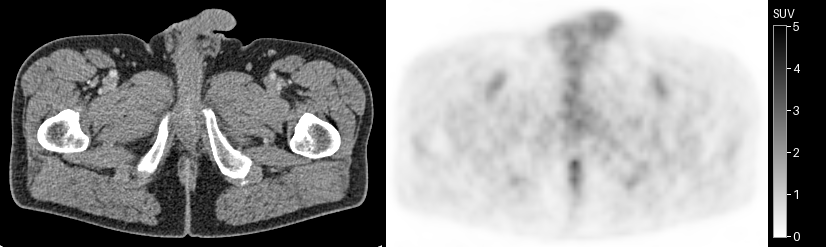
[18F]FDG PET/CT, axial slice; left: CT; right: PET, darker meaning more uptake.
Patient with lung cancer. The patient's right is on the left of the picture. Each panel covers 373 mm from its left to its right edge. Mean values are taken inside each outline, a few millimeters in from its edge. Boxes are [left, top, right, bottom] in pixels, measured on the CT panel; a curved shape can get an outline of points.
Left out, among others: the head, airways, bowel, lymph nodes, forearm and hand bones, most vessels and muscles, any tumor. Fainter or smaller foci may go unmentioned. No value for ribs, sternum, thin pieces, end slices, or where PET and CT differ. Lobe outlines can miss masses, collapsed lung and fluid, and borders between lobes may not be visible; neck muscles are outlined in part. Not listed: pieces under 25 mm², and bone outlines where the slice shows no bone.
The slice passes through the pelvis.
The left gluteus maximus is at [218, 165, 345, 223], SUVmean 0.6. Right gluteus maximus, [34, 159, 157, 221], SUVmean 0.6. Left iliopsoas: [295, 107, 302, 112]. The left inferior pubic (ischiopubic) ramus and ischium are at outline 205,108 213,111 217,129 227,143 250,159 244,178 229,177 218,167 203,113, SUVmean 1.0. The right inferior pubic (ischiopubic) ramus and ischium are at outline 168,114 167,138 156,167 151,172 138,170 141,159 157,140 161,121, SUVmean 1.1. Left femur [290, 113, 340, 158]: SUVmean 0.7. The right femur is at [37, 109, 87, 152], SUVmean 0.8.